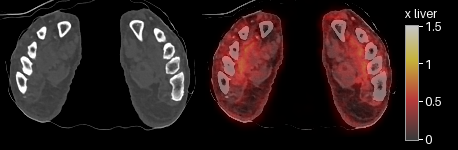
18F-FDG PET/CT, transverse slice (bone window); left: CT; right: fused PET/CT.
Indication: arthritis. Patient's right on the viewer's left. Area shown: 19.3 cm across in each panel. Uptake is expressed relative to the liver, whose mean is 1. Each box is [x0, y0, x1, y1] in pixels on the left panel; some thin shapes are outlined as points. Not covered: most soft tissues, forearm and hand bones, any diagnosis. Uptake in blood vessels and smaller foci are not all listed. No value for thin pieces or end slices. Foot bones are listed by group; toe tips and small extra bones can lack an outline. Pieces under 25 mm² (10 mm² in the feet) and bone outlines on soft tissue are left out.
Ankle or foot level.
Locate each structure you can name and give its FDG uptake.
Anatomy and uptake:
Left metatarsal bones: [153, 27, 185, 100] and [129, 18, 145, 42]; mean uptake 0.2 times the liver's
Right metatarsal bones: outline 41,26 46,27 45,37 37,41 33,72 26,81 24,97 18,89 15,73 20,68 21,55 37,37 and [57, 19, 71, 37]; mean uptake 0.2 times the liver's